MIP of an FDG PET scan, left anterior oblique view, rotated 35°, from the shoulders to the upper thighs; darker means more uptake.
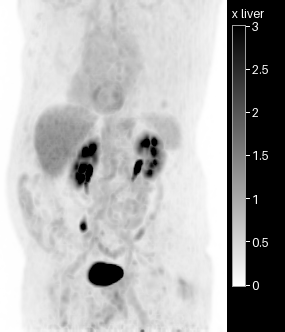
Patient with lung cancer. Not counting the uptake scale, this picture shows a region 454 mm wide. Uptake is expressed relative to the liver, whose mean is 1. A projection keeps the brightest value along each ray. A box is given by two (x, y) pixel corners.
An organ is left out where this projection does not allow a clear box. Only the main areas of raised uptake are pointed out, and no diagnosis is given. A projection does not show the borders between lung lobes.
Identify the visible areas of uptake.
The heart is at (62, 66)-(128, 120), peak uptake 1.3 times the liver's mean. Liver, (31, 106)-(100, 185), projected value about 1.1 x the liver's mean. The spleen is at (133, 112)-(181, 155), projected value about 0.7 x the liver's mean. The left kidney is at (129, 129)-(167, 185), peak over 3 x liver, where the scale ends. The right kidney is at (65, 136)-(101, 192), peak over 3 x liver, where the scale ends. Urinary bladder, (78, 259)-(125, 287), peak over 3 x liver, where the scale ends.
Further increased uptake at (78, 221)-(87, 230) (peak over 3 x liver, where the scale ends) lies outside the named organs, though on this projection it may overlap them.